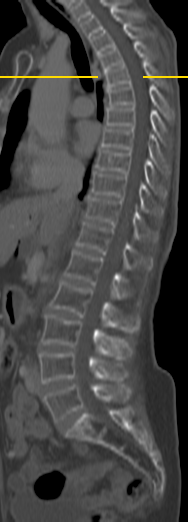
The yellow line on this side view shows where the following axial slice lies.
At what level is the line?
The slice is at T5.
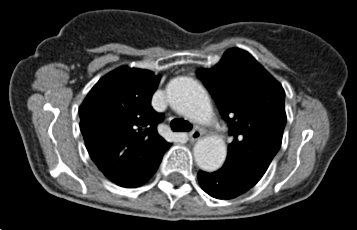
Transverse CT slice, soft-tissue window.
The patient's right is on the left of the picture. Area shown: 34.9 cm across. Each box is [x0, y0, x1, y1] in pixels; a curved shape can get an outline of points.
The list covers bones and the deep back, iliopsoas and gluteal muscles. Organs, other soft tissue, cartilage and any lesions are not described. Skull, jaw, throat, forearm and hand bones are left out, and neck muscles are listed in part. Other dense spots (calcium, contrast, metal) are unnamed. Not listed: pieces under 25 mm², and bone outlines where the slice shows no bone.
| Structure | Location |
|---|---|
| T5 vertebra | [162, 146, 191, 177] and [158, 183, 191, 206] |
| left 2nd rib | [238, 46, 251, 52] |
| left 3rd rib | [282, 81, 291, 97] |
| left 4th rib | [286, 107, 291, 121] |
| left 5th rib | [282, 132, 287, 149] |
| left 6th rib | [190, 175, 230, 205] and [243, 161, 274, 200] |
| right 2nd rib | [83, 76, 97, 92] |
| right 3rd rib | [72, 106, 77, 118] |
| right 4th rib | [74, 122, 79, 137] |
| right 5th rib | [78, 144, 88, 162] |
| right 6th rib | outline 159,174 159,178 152,186 134,197 111,191 105,183 113,184 123,189 139,189 151,184 |
| sternum | [157, 52, 209, 67] |
| left scapula | [275, 130, 312, 190] |
| right scapula | outline 47,103 58,109 52,126 52,135 57,141 55,148 61,160 83,181 85,191 80,182 66,172 55,176 50,172 57,164 57,154 48,132 54,116 44,109 |
| left deep back muscles | [177, 196, 204, 212] |
| right deep back muscles | [143, 192, 168, 209] |